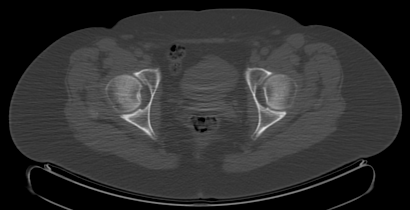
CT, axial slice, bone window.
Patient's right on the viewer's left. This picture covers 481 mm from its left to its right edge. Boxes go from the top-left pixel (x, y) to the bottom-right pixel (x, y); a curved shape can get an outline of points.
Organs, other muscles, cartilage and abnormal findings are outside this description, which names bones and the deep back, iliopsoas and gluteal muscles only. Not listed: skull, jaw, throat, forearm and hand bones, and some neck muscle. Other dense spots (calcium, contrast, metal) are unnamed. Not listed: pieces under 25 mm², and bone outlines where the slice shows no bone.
The slice passes through the pelvis.
[{"structure": "left hip bone around the acetabulum", "location": "(245, 67) to (286, 139)"}, {"structure": "right hip bone around the acetabulum", "location": "(121, 69) to (160, 138)"}, {"structure": "left femur", "location": "(263, 73) to (297, 109)"}, {"structure": "right femur", "location": "(105, 73) to (142, 113)"}, {"structure": "left gluteus maximus", "location": "outline (333, 99) (340, 102) (341, 110) (332, 129) (325, 135) (257, 167) (236, 172) (227, 170) (225, 160) (228, 156) (246, 153) (276, 137)"}, {"structure": "right gluteus maximus", "location": "outline (72, 111) (170, 155) (176, 160) (175, 165) (168, 168) (148, 167) (86, 144) (72, 130) (69, 119)"}, {"structure": "left gluteus medius", "location": "(316, 64) to (336, 105)"}, {"structure": "right gluteus medius", "location": "(67, 70) to (89, 113)"}, {"structure": "left gluteus minimus", "location": "(301, 62) to (316, 104)"}, {"structure": "right gluteus minimus", "location": "(86, 86) to (99, 108)"}, {"structure": "left iliopsoas", "location": "(261, 42) to (297, 69)"}, {"structure": "right iliopsoas", "location": "(108, 46) to (139, 69)"}]